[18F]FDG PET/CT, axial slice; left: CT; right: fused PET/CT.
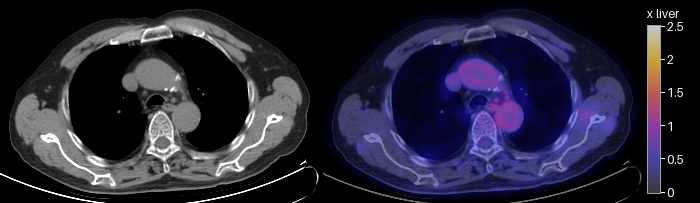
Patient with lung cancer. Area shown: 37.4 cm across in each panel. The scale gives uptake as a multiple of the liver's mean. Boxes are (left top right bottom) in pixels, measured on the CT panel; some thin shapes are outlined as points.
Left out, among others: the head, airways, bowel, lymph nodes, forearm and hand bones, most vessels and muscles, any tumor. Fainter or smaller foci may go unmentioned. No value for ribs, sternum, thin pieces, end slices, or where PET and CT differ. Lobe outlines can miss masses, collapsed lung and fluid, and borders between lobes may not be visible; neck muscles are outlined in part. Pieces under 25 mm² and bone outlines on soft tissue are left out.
Thoracic level.
Lower lobe of the left lung (188 127 234 148): about 0.2 x liver. The upper lobe of the left lung is at (162 37 247 134), about 0.2 x liver. Upper lobe of the right lung, (70 45 146 158), about 0.2 x liver. The aorta is at (138 60 176 89) and (172 101 201 132), about 0.8 x liver. Left paraspinal muscles, (170 154 192 170), about 0.4 x liver. Right paraspinal muscles (135 157 160 174): about 0.4 x liver. Left scapula: outline 270,115 281,118 266,127 259,143 241,154 238,162 242,169 225,167 219,174 216,174 221,163 233,160 245,148 261,138. The right scapula is at outline 49,133 57,137 64,153 73,162 96,174 108,173 114,184 110,183 108,178 92,183 93,175 89,171 69,161 57,143 47,142 41,137. Sternum: (141 25 171 42). The vertebrae (parts of two levels) are at (147 112 179 158) and (162 159 168 171), about 0.6 x liver. The right ribs are at (62 89 69 119) and (70 133 81 149) and (89 157 104 166). Left ribs at (208 38 227 56) and (248 82 253 101) and (245 112 253 127) and (231 136 243 149).